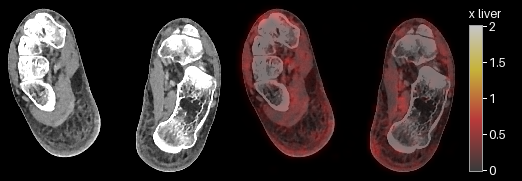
[18F]FDG PET/CT, axial slice; CT on the left, PET fused with CT on the right.
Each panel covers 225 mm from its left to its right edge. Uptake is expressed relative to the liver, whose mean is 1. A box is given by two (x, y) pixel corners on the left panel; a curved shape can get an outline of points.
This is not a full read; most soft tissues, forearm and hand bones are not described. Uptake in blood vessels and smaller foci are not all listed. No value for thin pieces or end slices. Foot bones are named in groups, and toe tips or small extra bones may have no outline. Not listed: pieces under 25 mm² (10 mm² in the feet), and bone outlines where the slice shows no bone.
Ankle or foot level.
Anatomy and uptake:
Left tarsal bones: (154, 23)-(216, 153); mean uptake 0.1 times the liver's
Right tarsal bones: (19, 11)-(66, 111); mean uptake 0.1 times the liver's